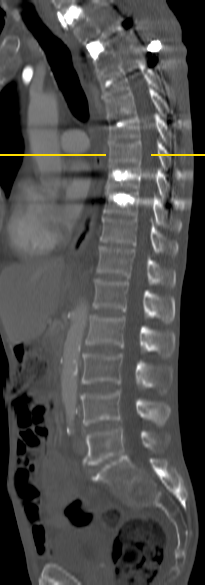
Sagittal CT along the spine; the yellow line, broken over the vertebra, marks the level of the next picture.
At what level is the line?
Level: T8.
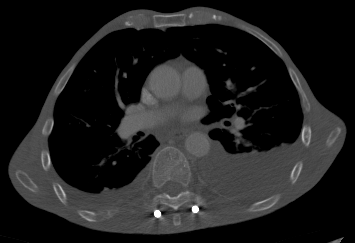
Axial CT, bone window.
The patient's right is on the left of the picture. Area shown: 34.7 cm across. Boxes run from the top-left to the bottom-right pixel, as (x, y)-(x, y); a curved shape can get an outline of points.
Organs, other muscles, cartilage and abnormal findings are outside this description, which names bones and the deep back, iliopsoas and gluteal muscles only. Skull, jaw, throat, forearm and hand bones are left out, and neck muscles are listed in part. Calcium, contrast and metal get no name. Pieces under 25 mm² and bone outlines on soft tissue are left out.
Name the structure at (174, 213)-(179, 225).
Part of T7.
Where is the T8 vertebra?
At (152, 147)-(190, 186) and (146, 190)-(207, 208).
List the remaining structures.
Sternum: (152, 14)-(187, 26)
Left ribs: (251, 32)-(281, 55) and (289, 69)-(304, 95) and (302, 127)-(310, 146) and (291, 161)-(301, 183) and (248, 197)-(277, 211)
Right deep back muscles: (125, 212)-(158, 231)
Right scapula: (16, 170)-(37, 191)
Left deep back muscles: (185, 209)-(225, 225)
Right ribs: (54, 66)-(73, 94) and (43, 118)-(53, 134) and (41, 152)-(50, 169) and (54, 183)-(65, 203) and (78, 210)-(110, 221)
Left scapula: (327, 128)-(339, 146)